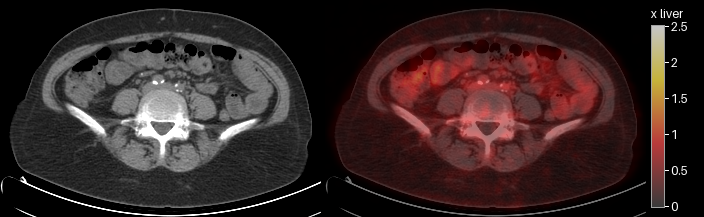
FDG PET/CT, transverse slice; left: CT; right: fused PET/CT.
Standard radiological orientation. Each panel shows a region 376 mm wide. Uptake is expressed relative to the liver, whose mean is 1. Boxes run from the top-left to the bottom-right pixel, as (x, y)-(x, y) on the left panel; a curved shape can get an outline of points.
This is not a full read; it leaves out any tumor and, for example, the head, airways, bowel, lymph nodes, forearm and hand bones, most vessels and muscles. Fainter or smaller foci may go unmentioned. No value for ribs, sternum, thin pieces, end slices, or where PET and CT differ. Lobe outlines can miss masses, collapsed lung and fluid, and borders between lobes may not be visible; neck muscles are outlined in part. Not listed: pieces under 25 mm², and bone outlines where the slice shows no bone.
Level of the iliac crests.
[{"structure": "left common iliac artery", "location": "(174, 82)-(185, 91)"}, {"structure": "right common iliac artery", "location": "(152, 75)-(163, 84)"}, {"structure": "left common iliac vein", "location": "(158, 83)-(173, 89)"}, {"structure": "right common iliac vein", "location": "(143, 82)-(153, 93)"}, {"structure": "left deep back muscles", "location": "(168, 136)-(218, 170)", "uptake": "mean uptake 0.3 times the liver's"}, {"structure": "right deep back muscles", "location": "(104, 131)-(157, 168)", "uptake": "mean uptake 0.3 times the liver's"}, {"structure": "left psoas", "location": "(190, 93)-(214, 118)", "uptake": "mean uptake 0.2 times the liver's"}, {"structure": "right psoas", "location": "(112, 89)-(138, 113)", "uptake": "mean uptake 0.4 times the liver's"}, {"structure": "left ilium", "location": "outline (250, 120) (255, 120) (255, 122) (249, 127) (225, 139) (220, 138) (229, 128)"}, {"structure": "right ilium", "location": "outline (69, 106) (77, 108) (90, 117) (103, 129) (104, 134) (98, 133) (75, 116)"}, {"structure": "vertebra", "location": "outline (148, 103) (167, 106) (173, 110) (179, 108) (190, 122) (203, 126) (200, 129) (191, 129) (186, 136) (181, 133) (173, 135) (165, 141) (161, 153) (161, 144) (157, 138) (146, 132) (137, 134) (132, 126) (121, 122) (134, 118)", "uptake": "mean uptake 0.6 times the liver's"}]